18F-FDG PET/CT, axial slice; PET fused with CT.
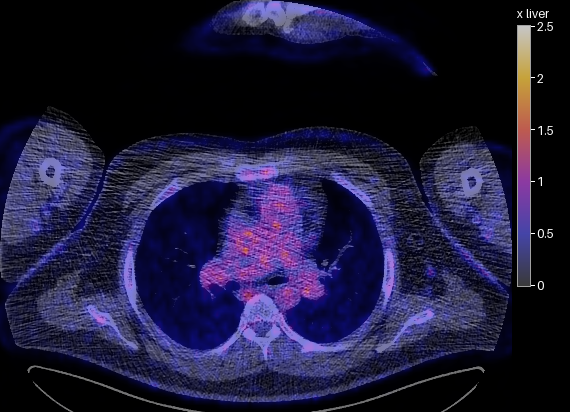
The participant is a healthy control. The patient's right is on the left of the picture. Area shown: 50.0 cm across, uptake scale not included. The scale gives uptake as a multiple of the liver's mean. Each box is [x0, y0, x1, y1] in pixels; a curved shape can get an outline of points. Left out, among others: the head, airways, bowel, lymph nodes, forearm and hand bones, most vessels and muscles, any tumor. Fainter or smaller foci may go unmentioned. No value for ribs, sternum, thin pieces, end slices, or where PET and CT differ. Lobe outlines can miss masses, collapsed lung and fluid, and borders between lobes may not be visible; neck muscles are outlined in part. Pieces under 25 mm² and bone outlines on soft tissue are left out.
Chest.
Outlined structures:
- Left lower lobe: [287, 300, 358, 342]; mean uptake 0.4 times the liver's
- Right lower lobe: [175, 294, 241, 348]; mean uptake 0.4 times the liver's
- Left upper lobe: [304, 180, 383, 324]; mean uptake 0.2 times the liver's
- Right upper lobe: [136, 182, 240, 339]; mean uptake 0.2 times the liver's
- Right atrium: [226, 211, 240, 228]
- Aorta: [233, 220, 261, 246] and [275, 283, 300, 309]; mean uptake 0.9 times the liver's
- Pulmonary artery: outline 277,184 287,186 296,195 296,254 316,280 317,288 311,294 303,293 282,267 248,279 214,279 212,276 217,269 268,242 271,224 261,216 257,197 264,189; mean uptake 0.9 times the liver's
- Left deep back muscles: [269, 340, 307, 367]; mean uptake 0.4 times the liver's
- Right deep back muscles: [226, 341, 260, 368]; mean uptake 0.3 times the liver's
- Left humerus: [461, 168, 482, 196]; mean uptake 0.3 times the liver's
- Right humerus: [39, 157, 61, 186]; mean uptake 0.3 times the liver's
- Left scapula: outline 426,310 432,313 430,318 420,323 408,325 392,344 382,350 378,349 390,342 410,318
- Right scapula: outline 89,306 108,314 119,333 136,346 129,345 111,325 95,318 88,311
- Sternum: [234, 162, 276, 179]
- Vertebrae (parts of two levels): [244, 295, 277, 317] and [268, 324, 279, 334] and [244, 328, 253, 334] and [244, 332, 279, 356]
- Right ribs: [149, 201, 156, 208] and [124, 251, 137, 313] and [211, 318, 245, 354]
- Left ribs: [343, 183, 371, 205] and [383, 251, 393, 302] and outline 280,316 286,324 286,325 294,333 295,333 301,338 307,341 311,341 312,343 317,344 320,346 322,346 323,348 330,348 331,349 333,349 334,348 336,348 337,346 337,348 334,348 333,350 303,350 301,347 301,345 297,341 291,338 281,328 278,322 278,320